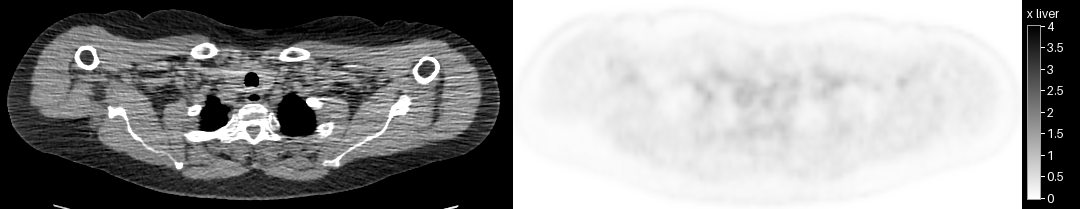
FDG PET/CT, axial view; left: CT; right: PET, darker meaning more uptake.
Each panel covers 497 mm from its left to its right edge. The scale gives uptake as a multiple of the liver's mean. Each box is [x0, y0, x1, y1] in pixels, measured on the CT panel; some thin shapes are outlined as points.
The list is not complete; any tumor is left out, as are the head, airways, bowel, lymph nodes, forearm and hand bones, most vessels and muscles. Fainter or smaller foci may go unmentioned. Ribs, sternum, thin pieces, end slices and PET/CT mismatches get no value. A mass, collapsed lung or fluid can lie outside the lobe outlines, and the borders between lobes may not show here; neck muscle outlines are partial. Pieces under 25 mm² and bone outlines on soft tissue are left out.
Lower neck and top of the chest.
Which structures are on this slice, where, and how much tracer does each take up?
[{"structure": "left upper lobe", "location": "[281, 99, 311, 132]"}, {"structure": "right upper lobe", "location": "[206, 102, 225, 126]"}, {"structure": "left thyroid lobe", "location": "[251, 66, 273, 90]"}, {"structure": "right thyroid lobe", "location": "[231, 66, 250, 84]"}, {"structure": "left deep back muscles", "location": "[258, 142, 287, 165]", "uptake": "mean uptake 0.4 times the liver's"}, {"structure": "right deep back muscles", "location": "[218, 140, 250, 164]", "uptake": "mean uptake 0.4 times the liver's"}, {"structure": "left clavicle", "location": "[278, 48, 309, 60]", "uptake": "mean uptake 0.3 times the liver's"}, {"structure": "right clavicle", "location": "[191, 43, 217, 58]", "uptake": "mean uptake 0.3 times the liver's"}, {"structure": "left humerus", "location": "[413, 56, 439, 83]", "uptake": "mean uptake 0.3 times the liver's"}, {"structure": "right humerus", "location": "[75, 46, 98, 69]", "uptake": "mean uptake 0.3 times the liver's"}, {"structure": "left scapula", "location": "outline 403,94 411,99 403,115 394,116 381,134 346,152 338,164 323,164 325,160 336,158 368,136 379,132 387,120 391,106"}, {"structure": "right scapula", "location": "[109, 106, 142, 142] and [174, 160, 181, 168]"}, {"structure": "vertebrae (parts of two levels)", "location": "[238, 105, 267, 116] and [223, 118, 280, 144]"}, {"structure": "right ribs", "location": "[188, 105, 200, 114] and outline 234,116 236,118 234,126 221,137 191,141 184,134 191,131 215,132 227,125"}, {"structure": "left ribs", "location": "[308, 97, 320, 105] and [271, 115, 278, 127] and [318, 123, 333, 136]"}]